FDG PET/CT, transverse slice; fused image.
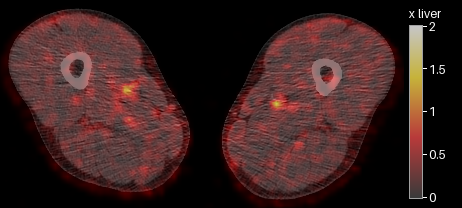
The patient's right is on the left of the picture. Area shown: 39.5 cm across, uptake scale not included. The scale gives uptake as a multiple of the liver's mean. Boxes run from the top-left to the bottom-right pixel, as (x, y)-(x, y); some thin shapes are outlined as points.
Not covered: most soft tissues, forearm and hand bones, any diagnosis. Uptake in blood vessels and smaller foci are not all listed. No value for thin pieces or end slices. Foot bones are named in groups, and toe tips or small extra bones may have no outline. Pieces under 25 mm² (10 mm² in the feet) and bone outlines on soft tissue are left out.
The slice passes through the thighs.
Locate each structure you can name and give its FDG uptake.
Left femur (311, 58)-(341, 95): mean uptake 0.2 times the liver's. Right femur (60, 51)-(91, 89): mean uptake 0.2 times the liver's.
A focus of increased uptake lies in the left thigh, at (271, 100)-(282, 108); peak uptake 1.5 times the liver's mean. A blood vessel, other physiologic uptake, inflammation or a lesion can look like this.